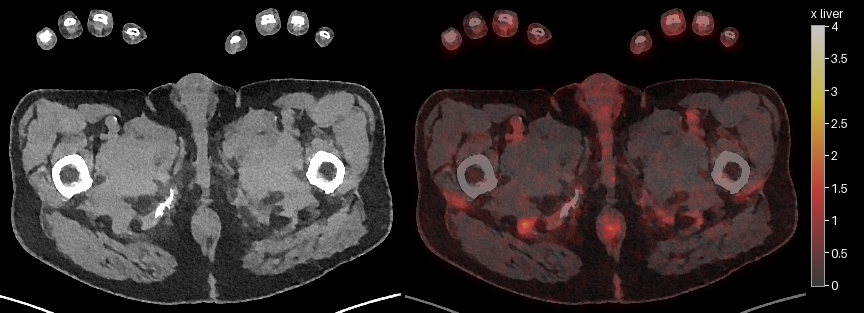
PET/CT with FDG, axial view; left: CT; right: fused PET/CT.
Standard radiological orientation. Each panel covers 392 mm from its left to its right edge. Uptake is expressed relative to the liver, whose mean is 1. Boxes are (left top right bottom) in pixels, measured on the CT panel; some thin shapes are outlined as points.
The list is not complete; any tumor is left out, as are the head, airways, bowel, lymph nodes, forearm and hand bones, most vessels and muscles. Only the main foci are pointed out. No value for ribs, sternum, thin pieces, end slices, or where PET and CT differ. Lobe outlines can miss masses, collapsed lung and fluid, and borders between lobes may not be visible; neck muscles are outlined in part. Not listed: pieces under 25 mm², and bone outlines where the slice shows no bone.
Level of the upper thighs, below the pelvic bones.
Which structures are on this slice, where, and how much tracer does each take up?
Left gluteus maximus, (248 208 361 272), mean uptake 0.2 times the liver's. The right gluteus maximus is at (45 215 172 280), mean uptake 0.2 times the liver's. Right ischium: (155 198 170 217). Left femur, (307 149 345 193), mean uptake 0.2 times the liver's. Right femur (52 154 91 197): mean uptake 0.2 times the liver's.